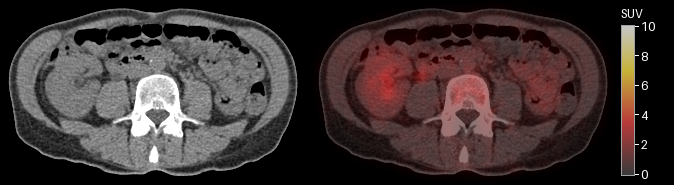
PET/CT with FDG, transverse slice; CT on the left, PET fused with CT on the right.
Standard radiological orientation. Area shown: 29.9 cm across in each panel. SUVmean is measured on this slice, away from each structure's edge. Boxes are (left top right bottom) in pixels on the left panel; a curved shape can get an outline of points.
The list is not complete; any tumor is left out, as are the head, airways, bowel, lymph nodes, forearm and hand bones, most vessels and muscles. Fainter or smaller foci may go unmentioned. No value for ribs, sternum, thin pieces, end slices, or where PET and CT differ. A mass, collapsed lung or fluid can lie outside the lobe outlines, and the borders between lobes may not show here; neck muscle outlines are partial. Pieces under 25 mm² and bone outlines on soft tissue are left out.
The slice passes through the abdomen.
| Structure | Location | Uptake |
|---|---|---|
| right kidney | (46 56 102 115) | SUVmean 2.1 |
| aorta | (150 56 165 71) | - |
| inferior vena cava | (130 64 148 75) | - |
| left deep back muscles | (163 129 225 165) | SUVmean 0.6 |
| right deep back muscles | (84 127 149 166) | SUVmean 0.7 |
| left psoas | (184 79 211 117) | SUVmean 0.7 |
| right psoas | (96 79 129 115) | SUVmean 0.8 |
| vertebrae (parts of two levels) | outline 152,75 171,78 177,87 180,111 202,123 183,120 180,124 182,135 176,135 171,123 160,126 170,115 165,108 146,109 143,114 154,126 143,123 137,134 133,134 133,122 129,118 113,123 133,111 136,85 and (138 124 148 134) and (164 125 174 134) and (150 147 157 161) | SUVmean 1.9 |